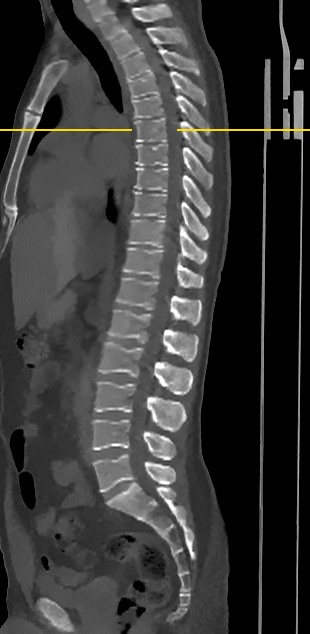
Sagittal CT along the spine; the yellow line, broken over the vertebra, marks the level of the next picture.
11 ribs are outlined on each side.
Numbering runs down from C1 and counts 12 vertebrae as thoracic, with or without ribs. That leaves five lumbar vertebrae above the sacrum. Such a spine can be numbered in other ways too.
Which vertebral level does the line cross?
Level: T6.
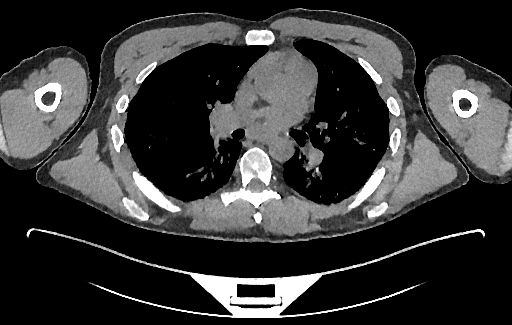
CT, axial slice, soft-tissue window.
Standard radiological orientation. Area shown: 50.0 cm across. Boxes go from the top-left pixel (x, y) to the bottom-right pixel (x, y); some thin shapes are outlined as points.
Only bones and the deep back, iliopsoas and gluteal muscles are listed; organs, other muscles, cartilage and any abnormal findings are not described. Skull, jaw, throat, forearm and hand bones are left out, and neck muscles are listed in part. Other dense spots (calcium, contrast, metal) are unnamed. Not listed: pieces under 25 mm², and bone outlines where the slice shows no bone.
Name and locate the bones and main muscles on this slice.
[{"structure": "part of T5", "location": "(255, 215) to (260, 222)"}, {"structure": "T6 vertebra", "location": "(239, 149) to (271, 185) and (227, 190) to (278, 208)"}, {"structure": "left 3rd rib", "location": "(360, 59) to (382, 83)"}, {"structure": "left 4th rib", "location": "(388, 98) to (399, 117)"}, {"structure": "left 5th rib", "location": "(389, 130) to (399, 155)"}, {"structure": "left 6th rib", "location": "outline (380, 170) (384, 170) (384, 172) (373, 191) (353, 208) (348, 209) (348, 206) (354, 202) (369, 179)"}, {"structure": "right 3rd rib", "location": "(135, 64) to (154, 83)"}, {"structure": "right 4th rib", "location": "(117, 96) to (128, 112)"}, {"structure": "right 5th rib", "location": "(112, 127) to (123, 152)"}, {"structure": "right 6th rib", "location": "outline (135, 173) (145, 178) (146, 182) (167, 201) (182, 209) (171, 211) (147, 197) (138, 186)"}, {"structure": "sternum", "location": "(245, 30) to (273, 44)"}, {"structure": "left humerus", "location": "(453, 89) to (478, 117)"}, {"structure": "right humerus", "location": "(34, 83) to (60, 111)"}, {"structure": "left scapula", "location": "(370, 204) to (386, 216)"}, {"structure": "right scapula", "location": "(124, 200) to (148, 219)"}, {"structure": "left deep back muscles", "location": "(263, 201) to (303, 226)"}, {"structure": "right deep back muscles", "location": "(208, 201) to (251, 225)"}]